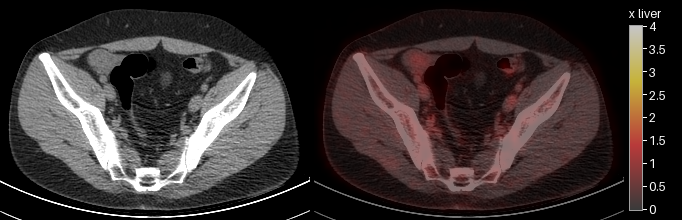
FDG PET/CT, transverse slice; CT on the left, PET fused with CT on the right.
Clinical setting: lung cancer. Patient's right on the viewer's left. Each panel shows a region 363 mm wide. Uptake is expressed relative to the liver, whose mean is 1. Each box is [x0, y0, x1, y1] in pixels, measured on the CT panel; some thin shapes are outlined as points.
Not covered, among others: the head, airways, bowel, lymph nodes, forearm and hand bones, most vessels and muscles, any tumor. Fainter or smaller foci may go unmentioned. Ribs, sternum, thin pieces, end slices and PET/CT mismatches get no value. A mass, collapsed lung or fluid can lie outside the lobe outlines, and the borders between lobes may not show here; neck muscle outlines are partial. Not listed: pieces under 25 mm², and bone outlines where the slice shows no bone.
Pelvic level.
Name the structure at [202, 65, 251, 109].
Left iliopsoas, mean uptake 0.2 times the liver's.
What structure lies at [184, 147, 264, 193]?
Left gluteus maximus, mean uptake 0.3 times the liver's.
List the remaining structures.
Right iliopsoas: [59, 63, 103, 107]; mean uptake 0.3 times the liver's
Sacrum: outline 109,133 113,136 121,169 129,179 136,176 137,169 155,168 159,178 164,180 178,167 183,154 186,172 181,182 170,182 156,190 137,190 124,179 113,179 108,169 112,150; mean uptake 0.5 times the liver's
Right external iliac vein: [104, 85, 115, 100]
Left gluteus medius: [217, 82, 282, 148]; mean uptake 0.3 times the liver's
Left external iliac artery: [200, 84, 207, 91]
Right external iliac artery: [100, 76, 106, 83]
Right gluteus minimus: outline 38,65 41,66 54,95 77,119 77,126 55,114 44,101 35,77; mean uptake 0.3 times the liver's
Right gluteus maximus: outline 49,139 79,151 98,164 106,173 110,186 103,189 94,185 45,151 40,142; mean uptake 0.3 times the liver's
Left external iliac vein: [189, 95, 201, 111]
Right gluteus medius: [19, 75, 86, 145]; mean uptake 0.3 times the liver's
Right ilium: outline 42,53 48,54 70,88 99,111 108,130 111,146 105,164 102,165 98,160 79,118 58,98 39,58; mean uptake 0.5 times the liver's
Left gluteus minimus: outline 260,78 266,79 268,84 257,109 241,125 227,129 227,123 245,107 255,82; mean uptake 0.2 times the liver's
Left ilium: outline 251,73 255,74 255,79 242,109 221,127 201,153 196,165 188,170 186,154 189,142 203,116 226,99; mean uptake 0.4 times the liver's